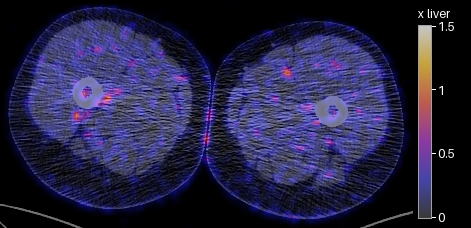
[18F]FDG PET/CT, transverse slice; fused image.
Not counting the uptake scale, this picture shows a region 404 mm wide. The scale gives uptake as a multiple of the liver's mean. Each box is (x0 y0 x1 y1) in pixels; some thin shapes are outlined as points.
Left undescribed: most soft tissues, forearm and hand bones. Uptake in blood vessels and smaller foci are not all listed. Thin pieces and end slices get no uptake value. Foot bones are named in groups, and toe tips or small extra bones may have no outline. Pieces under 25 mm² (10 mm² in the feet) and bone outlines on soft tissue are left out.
Thighs.
Anatomy and uptake:
- Left femur: (314 95 348 126); mean uptake 0.2 times the liver's
- Right femur: (72 77 103 108); mean uptake 0.3 times the liver's